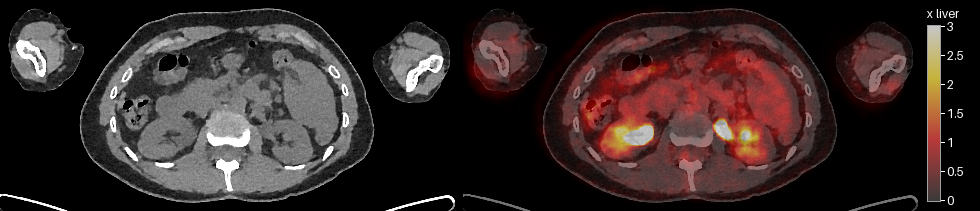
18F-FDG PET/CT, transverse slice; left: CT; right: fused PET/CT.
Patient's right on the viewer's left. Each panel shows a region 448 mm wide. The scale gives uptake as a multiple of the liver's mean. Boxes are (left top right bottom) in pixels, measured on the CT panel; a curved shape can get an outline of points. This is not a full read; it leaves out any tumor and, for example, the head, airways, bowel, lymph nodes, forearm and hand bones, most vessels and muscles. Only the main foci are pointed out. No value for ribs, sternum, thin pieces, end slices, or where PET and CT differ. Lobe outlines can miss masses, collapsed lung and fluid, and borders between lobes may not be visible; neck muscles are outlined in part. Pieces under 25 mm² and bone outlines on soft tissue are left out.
Abdominal level.
Outlined structures:
Left kidney: (272 120 311 162); mean uptake 1.1 times the liver's
Right kidney: (137 117 184 158) and (182 137 188 144); mean uptake 1.6 times the liver's
Pancreas: (185 79 216 96); mean uptake 0.8 times the liver's
Stomach: (225 54 241 66)
Aorta: (231 94 247 110)
Inferior vena cava: (194 96 216 113); mean uptake 0.7 times the liver's
Left deep back muscles: (233 163 293 191); mean uptake 0.3 times the liver's
Right deep back muscles: (153 165 223 190); mean uptake 0.2 times the liver's
Left psoas: (251 131 260 151)
Right psoas: (196 132 206 150)
Left humerus: (406 51 442 90); mean uptake 0.3 times the liver's
Right humerus: (16 38 46 76); mean uptake 0.3 times the liver's
Vertebra: (207 131 249 147) and (216 160 238 190)
Right ribs: (122 69 132 81) and (110 88 116 97) and (110 117 115 131) and (125 148 136 161) and (156 163 173 167)
Left ribs: (328 66 340 77) and (342 85 347 94) and (342 112 347 125) and (322 146 332 159) and (285 165 303 169)
On PET there is increased uptake at (276 129 293 144), in or next to the left kidney (peak above 3 times the liver's mean, the top of the scale). On PET there is increased uptake at (152 125 190 145), in or next to the right kidney (peak above 3 times the liver's mean, the top of the scale).
There is also increased uptake at (251 119 269 140) (peak above 3 times the liver's mean, the top of the scale).